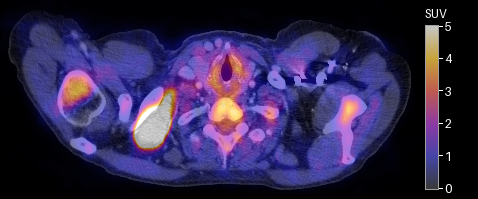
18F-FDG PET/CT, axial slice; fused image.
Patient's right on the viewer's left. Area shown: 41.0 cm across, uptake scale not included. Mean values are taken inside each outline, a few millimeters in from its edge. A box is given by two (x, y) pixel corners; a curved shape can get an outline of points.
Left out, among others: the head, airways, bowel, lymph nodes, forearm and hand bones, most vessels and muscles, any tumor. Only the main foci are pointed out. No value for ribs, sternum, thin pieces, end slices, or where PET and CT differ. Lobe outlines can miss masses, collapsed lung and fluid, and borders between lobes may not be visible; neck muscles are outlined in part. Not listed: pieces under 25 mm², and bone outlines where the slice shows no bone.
Level of the thoracic inlet.
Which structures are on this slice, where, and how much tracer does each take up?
[{"structure": "left thyroid lobe", "location": "(243, 64)-(253, 88)"}, {"structure": "right thyroid lobe", "location": "(193, 65)-(208, 85)"}, {"structure": "left deep back muscles", "location": "(233, 140)-(260, 166)", "uptake": "SUVmean 1.3"}, {"structure": "right deep back muscles", "location": "(190, 140)-(218, 165)", "uptake": "SUVmean 1.0"}, {"structure": "left clavicle", "location": "(269, 72)-(284, 88)"}, {"structure": "right clavicle", "location": "outline (157, 87) (162, 88) (162, 94) (155, 107) (134, 129) (127, 129) (143, 101)"}, {"structure": "right humerus", "location": "(57, 70)-(105, 126)", "uptake": "SUVmean 1.9"}, {"structure": "left scapula", "location": "(323, 95)-(365, 163)", "uptake": "SUVmean 2.5"}, {"structure": "right scapula", "location": "(114, 95)-(133, 127) and (71, 137)-(95, 153)", "uptake": "SUVmean 1.5"}, {"structure": "vertebrae (parts of two levels)", "location": "(208, 98)-(241, 120) and (236, 123)-(246, 128) and outline (245, 126) (247, 130) (237, 138) (231, 150) (224, 155) (226, 158) (224, 165) (221, 146) (217, 140) (205, 133) (204, 127) (208, 131) (212, 129) (227, 137) and (248, 129)-(263, 140) and (190, 134)-(198, 140)"}, {"structure": "right rib", "location": "(178, 108)-(203, 123)"}, {"structure": "left rib", "location": "(254, 107)-(278, 118)"}]
An area of increased uptake lies in the lower neck, right of the midline, next to the right clavicle, covering (133, 87)-(176, 150); peak above SUV 5, the top of the scale. Focal uptake in the spine, at (229, 103)-(238, 117): peak SUV 4.4 in this picture. There is a focus of increased uptake in the lower neck, near the midline, next to the left thyroid lobe (peak SUV 3.7 in this picture), at (225, 54)-(246, 78). A focus of increased uptake lies in the lower neck, near the midline, next to the spine and the right thyroid lobe, at (208, 64)-(239, 103); peak SUV 3.7 in this picture. There is a focus of increased uptake in the lower neck, near the midline, next to the spine (peak SUV 3.7 in this picture), at (212, 110)-(243, 131). At the edge of a vertebra, degenerative change or muscle can take up FDG; infection, inflammation or a tumor can look the same.